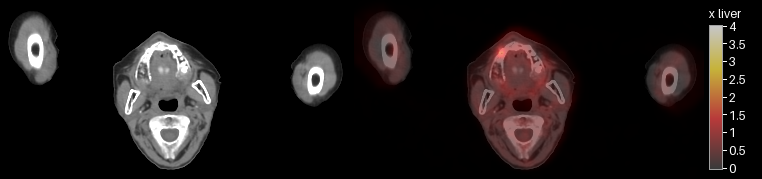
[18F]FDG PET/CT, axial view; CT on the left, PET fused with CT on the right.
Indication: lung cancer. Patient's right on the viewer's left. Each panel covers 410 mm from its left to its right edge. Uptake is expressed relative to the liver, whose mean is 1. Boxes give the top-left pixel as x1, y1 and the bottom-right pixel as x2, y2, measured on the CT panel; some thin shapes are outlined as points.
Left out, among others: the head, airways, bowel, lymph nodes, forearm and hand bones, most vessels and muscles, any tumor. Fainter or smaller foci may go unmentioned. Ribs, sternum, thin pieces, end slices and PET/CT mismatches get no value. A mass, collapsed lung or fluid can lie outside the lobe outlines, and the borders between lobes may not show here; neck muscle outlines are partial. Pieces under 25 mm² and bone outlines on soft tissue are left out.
Level of the upper cervical spine.
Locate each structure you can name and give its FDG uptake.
Outlined structures:
- Left humerus: x1=308 y1=66 x2=323 y2=93; about 0.4 x liver
- Right humerus: x1=27 y1=33 x2=42 y2=67; about 0.3 x liver
- Cervical vertebra: x1=150 y1=115 x2=189 y2=151; about 0.7 x liver
There is a focus of increased uptake at the level of the upper neck, over 4 cm in front of the spine (up to 1.8 x liver), at x1=144 y1=49 x2=150 y2=56.